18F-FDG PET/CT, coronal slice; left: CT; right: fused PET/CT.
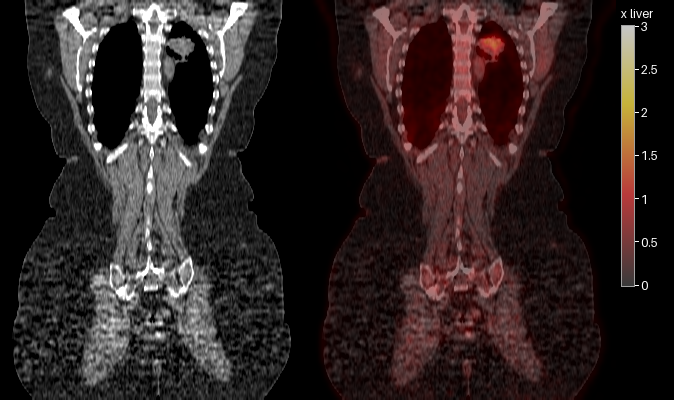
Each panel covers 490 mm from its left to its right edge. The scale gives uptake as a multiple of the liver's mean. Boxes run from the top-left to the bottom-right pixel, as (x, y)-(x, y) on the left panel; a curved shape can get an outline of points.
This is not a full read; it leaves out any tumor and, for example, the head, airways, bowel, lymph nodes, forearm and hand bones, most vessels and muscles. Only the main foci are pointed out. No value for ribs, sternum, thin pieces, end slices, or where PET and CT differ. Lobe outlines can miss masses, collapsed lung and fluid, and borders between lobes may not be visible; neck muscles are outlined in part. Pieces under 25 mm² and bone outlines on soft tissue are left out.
The plane lies in the back part of the trunk.
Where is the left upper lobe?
Outline (179, 22) (184, 22) (200, 37) (208, 59) (208, 65) (201, 65) (200, 61) (188, 61) (190, 53) (195, 52) (195, 41) (191, 40) (190, 36) (186, 36) (185, 33) (182, 33) (181, 36) (171, 36) (174, 25) (178, 25) and (174, 53)-(177, 58).
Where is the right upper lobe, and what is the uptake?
At (94, 22)-(140, 74); mean uptake 0.3 times the liver's.
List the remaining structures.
Left gluteus maximus: (179, 272)-(227, 377); mean uptake 0.3 times the liver's
Right lower lobe: (92, 62)-(140, 146); mean uptake 0.3 times the liver's
Right scapula: outline (67, 9) (77, 9) (78, 21) (84, 31) (91, 31) (92, 28) (96, 28) (91, 36) (86, 37) (83, 49) (79, 53) (78, 80) (80, 90) (78, 90) (76, 80) (77, 59) (79, 47) (83, 46) (83, 37) (78, 33) (70, 19) (65, 18) (64, 12); mean uptake 0.4 times the liver's
Left ribs: (165, 25)-(170, 30) and (199, 31)-(207, 36) and (162, 37)-(164, 43) and (206, 47)-(212, 55) and (211, 62)-(216, 68) and (213, 75)-(218, 83) and (213, 91)-(218, 99) and (162, 91)-(164, 96) and (163, 103)-(170, 111) and (209, 106)-(214, 115) and (166, 122)-(175, 130) and (206, 125)-(211, 133) and (200, 144)-(205, 152) and (180, 153)-(189, 165)
Sacrum: outline (147, 259) (150, 259) (154, 269) (163, 269) (167, 275) (172, 272) (177, 286) (181, 287) (181, 293) (178, 296) (172, 296) (164, 280) (158, 280) (157, 277) (153, 277) (155, 272) (151, 268) (150, 271) (146, 272) (145, 277) (135, 284) (130, 299) (124, 299) (122, 291) (129, 280) (129, 275) (143, 272) (147, 265) and (144, 281)-(157, 290); mean uptake 0.5 times the liver's
Right gluteus maximus: (84, 269)-(127, 383); mean uptake 0.3 times the liver's
Vertebrae (parts of 16 levels): (149, 3)-(159, 11) and (133, 9)-(151, 18) and (157, 9)-(175, 21) and (143, 19)-(162, 36) and (143, 37)-(160, 52) and (143, 50)-(159, 65) and (143, 66)-(159, 77) and (143, 78)-(161, 93) and (144, 91)-(160, 102) and (142, 106)-(146, 121) and (157, 106)-(161, 121) and (138, 119)-(165, 143) and (139, 141)-(141, 146) and (161, 141)-(164, 146) and (149, 147)-(153, 158) and (148, 166)-(152, 177) and (147, 181)-(151, 193) and (147, 219)-(148, 224) and (146, 228)-(148, 236) and (147, 241)-(150, 249); mean uptake 0.7 times the liver's
Aorta: (164, 56)-(174, 80)
Right ilium: (110, 262)-(123, 293); mean uptake 0.5 times the liver's
Left scapula: outline (232, 3) (245, 3) (246, 8) (241, 12) (239, 18) (235, 19) (231, 27) (224, 31) (222, 37) (224, 71) (221, 77) (223, 56) (220, 52) (220, 37) (213, 30) (210, 30) (209, 25) (212, 25) (213, 28) (224, 28) (230, 15); mean uptake 0.4 times the liver's
Right ribs: (138, 25)-(145, 30) and (100, 28)-(108, 36) and (141, 34)-(144, 40) and (92, 44)-(97, 52) and (89, 59)-(93, 68) and (86, 75)-(91, 80) and (86, 91)-(91, 96) and (136, 103)-(142, 111) and (87, 106)-(92, 115) and (130, 122)-(137, 127) and (88, 125)-(93, 133) and (94, 144)-(100, 149) and outline (123, 144) (126, 144) (126, 146) (124, 147) (122, 152) (120, 152) (119, 155) (116, 156) (116, 158) (113, 158) (112, 161) (107, 161) (110, 153) (114, 153) (115, 150) (118, 150) (119, 147) (123, 146)
Left deep back muscles: (153, 144)-(189, 268) and (157, 0)-(175, 8); mean uptake 0.3 times the liver's
Left lower lobe: (168, 62)-(212, 143); mean uptake 0.3 times the liver's
Right deep back muscles: (108, 137)-(148, 271) and (133, 0)-(149, 8); mean uptake 0.3 times the liver's
Left ilium: (179, 256)-(193, 293); mean uptake 0.6 times the liver's
A focus of increased uptake lies in the chest, left of the midline, at (182, 44)-(186, 46); peak uptake 1.5 times the liver's mean. There is a focus of increased uptake in the chest, left of the midline (peak uptake 1.4 times the liver's mean), at (175, 41)-(179, 43).